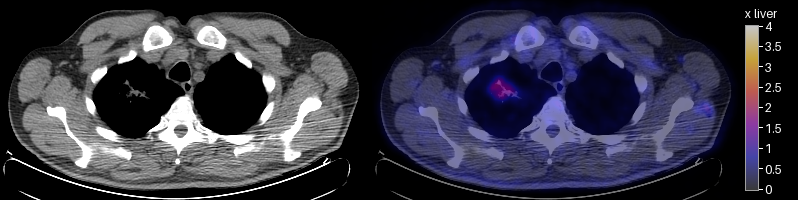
PET/CT with FDG, axial view; CT on the left, PET fused with CT on the right.
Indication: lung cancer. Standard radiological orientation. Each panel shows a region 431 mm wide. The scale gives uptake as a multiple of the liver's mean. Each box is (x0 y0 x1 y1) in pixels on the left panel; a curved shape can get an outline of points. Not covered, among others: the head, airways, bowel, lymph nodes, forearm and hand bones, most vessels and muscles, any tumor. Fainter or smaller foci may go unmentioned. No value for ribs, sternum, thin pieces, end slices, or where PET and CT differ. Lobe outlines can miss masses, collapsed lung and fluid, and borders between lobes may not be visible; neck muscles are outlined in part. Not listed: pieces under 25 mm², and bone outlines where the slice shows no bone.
The slice passes through the chest.
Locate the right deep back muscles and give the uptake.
At (145 142 174 167); mean uptake 0.4 times the liver's.
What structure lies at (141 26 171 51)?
Right clavicle, mean uptake 0.7 times the liver's.
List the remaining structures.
Left clavicle: (197 26 228 48); mean uptake 0.6 times the liver's
Right upper lobe: (94 59 183 137); mean uptake 0.3 times the liver's
Right ribs: (119 52 134 63) and (92 69 106 83) and (87 99 94 114) and (148 117 168 133) and (98 129 118 141)
Right scapula: outline 57,105 65,109 69,128 78,138 88,144 107,143 120,148 129,158 123,161 109,155 89,159 84,166 78,165 75,162 81,153 78,144 67,133 64,123 47,112 49,106
Vertebrae (parts of two levels): (166 98 195 120) and outline 170,122 177,123 172,129 177,138 182,139 187,134 186,123 190,123 196,132 207,136 210,142 190,141 178,152 175,144 158,136; mean uptake 0.7 times the liver's
Left ribs: (236 54 250 67) and (263 77 273 92) and (261 104 272 124) and outline 196,120 203,127 218,134 249,137 239,143 222,138 212,138 197,129
Left scapula: outline 313,94 318,96 321,105 305,115 302,126 292,141 293,148 300,153 298,156 286,159 284,144 250,154 247,152 243,156 237,151 254,139 267,134 278,134 291,125 299,105 307,96; mean uptake 0.3 times the liver's
Left upper lobe: (194 55 266 133); mean uptake 0.2 times the liver's
Left deep back muscles: (183 143 211 166); mean uptake 0.4 times the liver's
There is a focus of increased uptake in the right lung field, in or next to the right upper lobe (peak uptake 1.7 times the liver's mean), at (119 79 140 97).